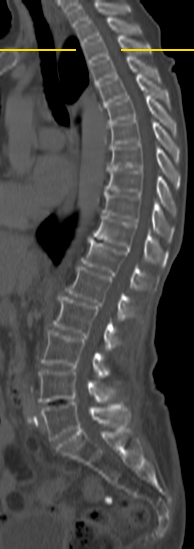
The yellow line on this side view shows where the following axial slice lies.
The line runs through the body of T3.
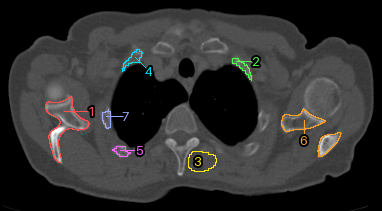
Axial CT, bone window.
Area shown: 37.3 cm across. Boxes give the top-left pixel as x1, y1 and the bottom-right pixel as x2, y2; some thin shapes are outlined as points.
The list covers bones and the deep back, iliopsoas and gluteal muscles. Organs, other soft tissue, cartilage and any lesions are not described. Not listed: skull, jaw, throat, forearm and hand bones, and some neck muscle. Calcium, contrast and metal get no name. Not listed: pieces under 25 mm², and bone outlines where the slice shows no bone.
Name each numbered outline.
1: right scapula
2: left 1st rib
3: left deep back muscles
4: right 1st rib
5: right 3rd rib
6: left scapula
7: right 2nd rib
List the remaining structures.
T3 vertebra: x1=165 y1=104 x2=196 y2=133 and outline 197,138 199,142 188,151 185,157 184,171 182,174 177,173 179,160 165,141 182,146
Part of T4: x1=202 y1=146 x2=210 y2=151 and x1=166 y1=138 x2=175 y2=142
Left 2nd rib: x1=259 y1=112 x2=268 y2=131
Left 3rd rib: x1=243 y1=143 x2=258 y2=154
Sternum: x1=173 y1=28 x2=181 y2=35
Left clavicle: x1=201 y1=37 x2=229 y2=53
Right clavicle: x1=151 y1=41 x2=173 y2=53
Left humerus: x1=303 y1=77 x2=341 y2=119
Right humerus: x1=45 y1=81 x2=70 y2=101
Right deep back muscles: x1=146 y1=151 x2=176 y2=173